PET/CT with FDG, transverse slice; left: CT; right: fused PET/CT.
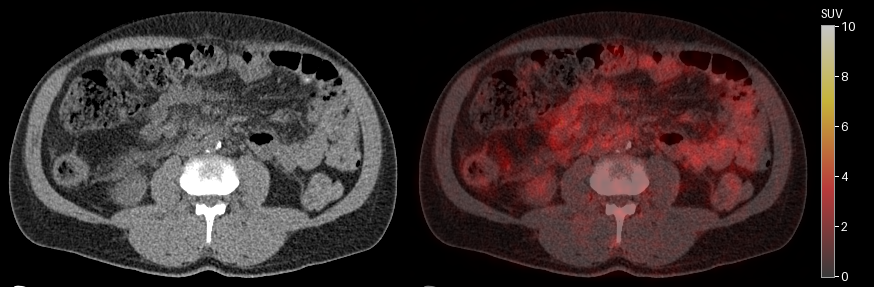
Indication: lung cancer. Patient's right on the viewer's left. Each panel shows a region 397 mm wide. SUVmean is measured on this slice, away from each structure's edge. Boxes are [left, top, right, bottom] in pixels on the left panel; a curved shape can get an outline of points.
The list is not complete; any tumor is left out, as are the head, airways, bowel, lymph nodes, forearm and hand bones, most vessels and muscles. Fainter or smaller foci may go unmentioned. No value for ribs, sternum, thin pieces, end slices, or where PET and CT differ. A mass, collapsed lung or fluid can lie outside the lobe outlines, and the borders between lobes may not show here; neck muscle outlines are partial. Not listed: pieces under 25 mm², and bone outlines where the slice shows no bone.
The slice passes through the abdomen.
[{"structure": "right kidney", "location": "[120, 175, 144, 198]", "uptake": "mean SUV 2.1"}, {"structure": "aorta", "location": "[202, 135, 221, 151]", "uptake": "mean SUV 2.0"}, {"structure": "IVC", "location": "[180, 142, 198, 154]"}, {"structure": "left paraspinal muscles", "location": "[216, 213, 281, 262]", "uptake": "mean SUV 0.8"}, {"structure": "right paraspinal muscles", "location": "[133, 215, 204, 262]", "uptake": "mean SUV 0.7"}, {"structure": "left psoas muscle", "location": "[239, 156, 267, 203]", "uptake": "mean SUV 0.9"}, {"structure": "right psoas muscle", "location": "[151, 158, 181, 203]", "uptake": "mean SUV 0.9"}, {"structure": "vertebra", "location": "[180, 164, 238, 194] and outline 196,206 205,206 208,209 212,209 214,206 224,206 224,211 217,212 213,216 209,242 206,240 206,216 202,212 196,212"}]